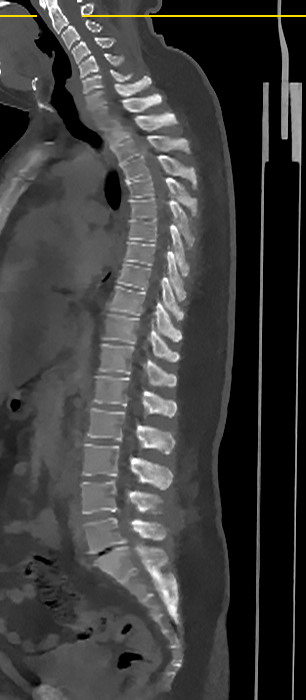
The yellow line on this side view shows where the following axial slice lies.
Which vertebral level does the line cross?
The slice is at C2.
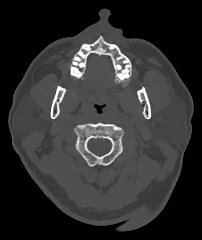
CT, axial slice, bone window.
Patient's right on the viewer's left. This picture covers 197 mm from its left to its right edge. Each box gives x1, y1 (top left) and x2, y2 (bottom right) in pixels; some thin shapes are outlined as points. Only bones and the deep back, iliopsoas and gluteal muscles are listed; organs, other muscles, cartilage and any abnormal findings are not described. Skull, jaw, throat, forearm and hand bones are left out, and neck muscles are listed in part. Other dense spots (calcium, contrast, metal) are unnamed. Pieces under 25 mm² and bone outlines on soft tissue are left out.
On this slice:
- C2 vertebra: x1=73 y1=124 x2=124 y2=164